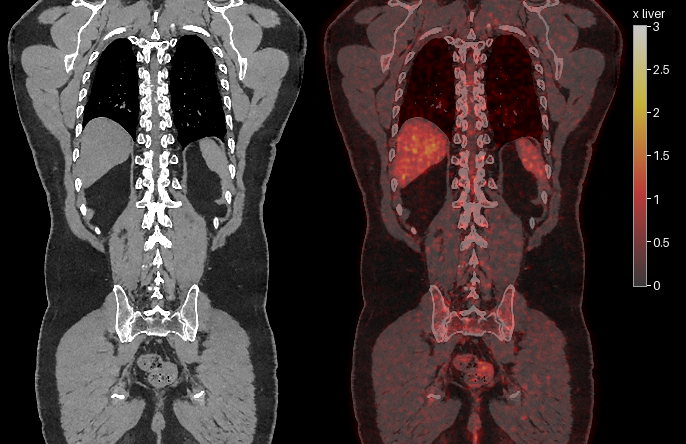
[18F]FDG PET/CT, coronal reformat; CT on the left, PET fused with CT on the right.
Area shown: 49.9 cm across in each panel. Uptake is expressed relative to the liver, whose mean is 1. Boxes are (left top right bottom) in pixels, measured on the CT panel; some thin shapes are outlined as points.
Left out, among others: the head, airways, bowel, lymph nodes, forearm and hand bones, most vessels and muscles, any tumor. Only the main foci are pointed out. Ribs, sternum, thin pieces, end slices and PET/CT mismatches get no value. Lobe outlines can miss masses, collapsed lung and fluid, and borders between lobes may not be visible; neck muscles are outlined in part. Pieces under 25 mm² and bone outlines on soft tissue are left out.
The plane lies in the back part of the trunk.
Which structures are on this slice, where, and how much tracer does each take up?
| Structure | Location | Uptake |
|---|---|---|
| liver | (77 116 131 187) | mean uptake on this slice 1.0 times the whole liver's mean |
| lower lobe of the left lung | (169 50 225 145) | about 0.3 x liver |
| lower lobe of the right lung | (82 48 139 138) | about 0.3 x liver |
| upper lobe of the left lung | (175 34 217 79) | about 0.3 x liver |
| upper lobe of the right lung | (100 38 131 55) | about 0.3 x liver |
| spleen | (199 138 228 178) | about 0.8 x liver |
| left paraspinal muscles | (162 208 203 299) and (157 9 175 38) and (168 303 172 308) | about 0.2 x liver |
| right paraspinal muscles | (113 220 153 307) and (134 9 153 38) | about 0.2 x liver |
| left gluteus maximus | (177 310 249 443) | about 0.2 x liver |
| right gluteus maximus | (59 310 140 443) | about 0.2 x liver |
| left gluteus medius | (199 294 212 323) | about 0.2 x liver |
| right gluteus medius | (103 291 114 320) | about 0.2 x liver |
| left iliac bone | (180 284 198 340) | about 0.6 x liver |
| left ischium | (194 389 205 399) | - |
| right iliac bone | (112 284 131 340) | about 0.5 x liver |
| right ischium | (112 393 123 400) | - |
| sacrum | (128 304 185 340) | about 0.5 x liver |
| left scapula | outline 231,0 242,0 242,3 233,4 224,11 232,25 231,37 233,44 241,55 246,56 247,63 242,78 239,75 238,53 231,43 229,21 220,10 213,9 208,3 209,1 212,5 225,5 | - |
| right scapula | outline 72,0 85,0 90,4 100,4 104,0 104,3 95,10 92,17 79,31 76,55 71,67 66,70 65,54 75,52 79,28 91,14 91,9 86,5 74,4 | about 0.5 x liver |
| vertebrae (parts of 16 levels) | (154 11 157 20) and (170 23 174 29) and (151 28 159 37) and (138 38 167 50) and (143 49 148 67) and (157 50 163 63) and (142 70 153 85) and (156 71 163 85) and (143 86 164 102) and (144 103 151 117) and (157 103 167 117) and (145 120 151 130) and (159 120 165 129) and (145 135 150 145) and (161 135 167 145) and (160 150 167 167) and (143 151 151 165) and (142 169 151 188) and (158 169 168 197) and outline 145,191 148,191 148,199 154,203 160,201 164,197 165,191 167,191 169,199 179,200 181,204 177,207 174,205 164,206 162,210 163,223 160,222 157,210 154,209 151,214 153,219 149,224 147,206 136,205 and (141 213 148 228) and (165 214 171 225) and (147 225 167 247) and (168 239 170 247) and (143 240 148 249) and (149 248 162 265) and (141 264 144 267) and (154 270 163 284) and (147 285 151 288) and (151 286 163 297) | about 0.5 x liver |
| right ribs | (105 28 123 38) and (127 36 137 44) and (89 51 97 63) and (136 53 142 62) and (138 68 142 78) and (82 73 89 83) and (139 84 142 95) and (79 89 86 99) and (140 101 143 110) and (77 105 82 118) and (140 116 144 127) and (76 124 81 135) and (138 134 143 143) and (73 149 78 160) and (135 156 142 164) and (76 178 81 190) and (135 179 141 189) and (80 204 85 214) and (94 226 99 233) | - |
| left ribs | (183 25 208 35) and (169 39 175 45) and (213 46 221 57) and (164 54 169 62) and (218 65 225 73) and (162 68 167 78) and (220 79 227 89) and (163 83 167 93) and (223 95 229 109) and (165 101 169 109) and (166 114 170 127) and (226 115 231 129) and (168 134 173 143) and (228 139 232 152) and (169 155 177 162) and (229 164 234 177) and (172 179 181 189) and (225 190 229 203) and (213 216 217 227) | - |